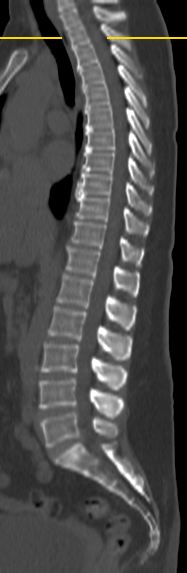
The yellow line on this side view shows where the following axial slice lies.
The line runs through the body of T2.
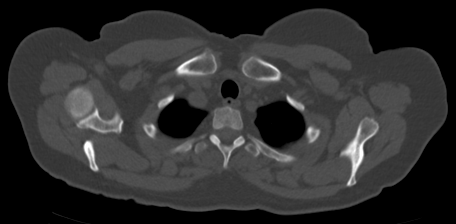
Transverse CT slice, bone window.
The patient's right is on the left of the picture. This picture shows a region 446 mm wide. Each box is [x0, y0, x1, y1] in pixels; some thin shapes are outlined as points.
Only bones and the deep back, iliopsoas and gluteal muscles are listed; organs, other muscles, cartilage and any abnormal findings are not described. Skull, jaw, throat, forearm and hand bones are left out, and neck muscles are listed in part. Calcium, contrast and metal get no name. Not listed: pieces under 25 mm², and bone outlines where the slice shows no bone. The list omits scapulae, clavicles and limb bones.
The T2 vertebra is at [212, 107, 242, 129] and [211, 139, 242, 167]. Part of T3: [245, 144, 258, 155] and [234, 136, 244, 143] and [195, 144, 205, 152] and [209, 134, 219, 139]. The left 1st rib is at [286, 96, 304, 110]. Left 2nd rib at [306, 127, 319, 143]. The left 3rd rib is at outline 252,139 293,158 287,161 280,161 268,156 260,151. The right 1st rib is at [158, 94, 173, 109]. Right 2nd rib: [143, 124, 156, 138]. The right 3rd rib is at [175, 142, 190, 150]. The left deep back muscles are at [231, 150, 261, 173]. Right deep back muscles at [192, 147, 221, 169].